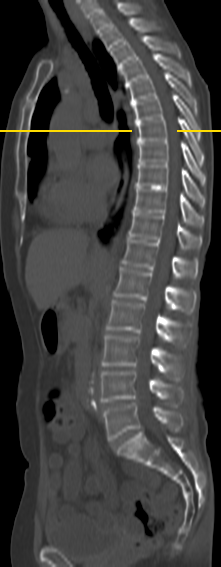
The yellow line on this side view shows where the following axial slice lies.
The line runs through the body of T7.
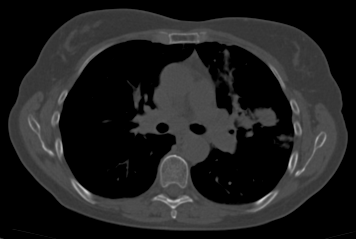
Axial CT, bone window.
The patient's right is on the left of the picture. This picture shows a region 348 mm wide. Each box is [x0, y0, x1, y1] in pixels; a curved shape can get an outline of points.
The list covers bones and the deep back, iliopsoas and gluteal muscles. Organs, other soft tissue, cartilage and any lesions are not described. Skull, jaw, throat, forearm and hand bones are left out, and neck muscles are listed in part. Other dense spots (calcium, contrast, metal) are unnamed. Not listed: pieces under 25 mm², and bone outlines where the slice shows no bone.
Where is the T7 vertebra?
At [160, 155, 187, 187] and [151, 195, 192, 207].
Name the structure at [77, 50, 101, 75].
Right 3rd rib.
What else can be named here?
Right 5th rib: [51, 111, 59, 126]
Left deep back muscles: [179, 205, 215, 220]
Part of T6: [171, 210, 176, 217]
Right deep back muscles: [133, 202, 169, 218]
Sternum: [168, 33, 199, 42]
Left 7th rib: [247, 191, 276, 211]
Right 7th rib: [71, 179, 95, 203]
Right 6th rib: [56, 139, 62, 158]
Right scapula: [28, 116, 52, 154]
Left 5th rib: [294, 122, 301, 135]
Left 4th rib: [290, 101, 298, 114]
Right 4th rib: [57, 90, 67, 104]
Left scapula: [295, 132, 326, 175]
Left 6th rib: [288, 153, 296, 174]
Left 3rd rib: [270, 65, 284, 89]